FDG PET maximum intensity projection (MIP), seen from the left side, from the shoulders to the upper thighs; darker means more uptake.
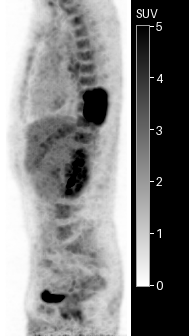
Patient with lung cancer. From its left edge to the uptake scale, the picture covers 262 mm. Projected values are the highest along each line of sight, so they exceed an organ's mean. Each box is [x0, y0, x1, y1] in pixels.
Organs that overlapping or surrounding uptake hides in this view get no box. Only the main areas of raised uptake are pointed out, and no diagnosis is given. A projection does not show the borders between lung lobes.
Organs that stand out:
Urinary bladder: [39, 289, 74, 309]; peak above SUV 5, the top of the scale
Kidney region: [56, 146, 91, 204]; peak above SUV 5, the top of the scale
Increased uptake at the level of the chest covers [82, 86, 108, 126] (peak above SUV 5, the top of the scale). There is a focus of increased uptake at the level of the abdomen (peak above SUV 5, the top of the scale), at [65, 163, 72, 173]. There is a focus of increased uptake at the level of the lower chest or upper abdomen (peak SUV 4.9 in this picture), at [77, 133, 86, 143]. Focal uptake at the level of the abdomen, at [71, 149, 75, 155]: peak SUV 4.1 in this picture.
Further areas of uptake project over the abdomen or pelvis at [71, 310, 81, 320] and [61, 313, 68, 318]; brightest of these: peak SUV 4.6 in this picture.